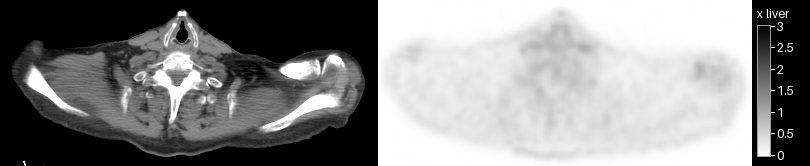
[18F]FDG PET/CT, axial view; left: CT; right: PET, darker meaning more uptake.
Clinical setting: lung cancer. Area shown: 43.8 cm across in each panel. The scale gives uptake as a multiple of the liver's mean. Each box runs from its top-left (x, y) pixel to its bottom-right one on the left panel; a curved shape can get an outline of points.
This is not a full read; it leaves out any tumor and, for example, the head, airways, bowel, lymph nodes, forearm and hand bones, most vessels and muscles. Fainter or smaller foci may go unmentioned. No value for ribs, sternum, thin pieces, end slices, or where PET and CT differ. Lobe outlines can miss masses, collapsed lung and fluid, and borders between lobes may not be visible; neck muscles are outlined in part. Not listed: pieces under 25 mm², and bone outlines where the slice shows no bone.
The slice passes through the thoracic inlet.
Outlined structures:
- Left deep back muscles: (180, 93) to (201, 127); mean uptake 0.4 times the liver's
- Right deep back muscles: (147, 89) to (168, 123); mean uptake 0.5 times the liver's
- Left clavicle: (280, 62) to (319, 78); mean uptake 0.2 times the liver's
- Left scapula: outline (333, 55) (343, 63) (346, 78) (336, 103) (303, 113) (278, 129) (263, 128) (288, 115) (310, 97) (327, 94) (331, 90) (320, 71) (327, 59); mean uptake 0.4 times the liver's
- Right scapula: outline (33, 68) (63, 102) (79, 111) (62, 108) (30, 86) (28, 77)
- Vertebrae (parts of four levels): (173, 52) to (182, 55) and (150, 55) to (202, 69) and outline (158, 71) (174, 87) (179, 87) (192, 73) (197, 73) (208, 86) (207, 89) (188, 89) (181, 97) (171, 122) (171, 97) (168, 90) (163, 85) (143, 84) (147, 76) (153, 76) and (198, 96) to (205, 103); mean uptake 0.7 times the liver's
- Right rib: (134, 72) to (146, 80)
- Left rib: (207, 78) to (221, 86)